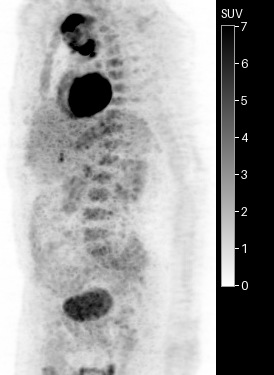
FDG PET of the trunk, maximum intensity projection, left anterior oblique view, rotated 60°, from the shoulders to the upper thighs; darker means more uptake.
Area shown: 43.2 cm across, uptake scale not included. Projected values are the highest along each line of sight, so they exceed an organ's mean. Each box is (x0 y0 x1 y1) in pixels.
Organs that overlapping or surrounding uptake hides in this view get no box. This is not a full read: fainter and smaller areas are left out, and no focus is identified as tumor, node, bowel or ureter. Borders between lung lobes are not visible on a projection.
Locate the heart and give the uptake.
At (53 67 113 128); peak above the display maximum of SUV 7.
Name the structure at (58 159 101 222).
Right kidney, SUV up to 5.2 here.
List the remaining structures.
Bladder: (60 287 115 327); SUV up to 6.8 here
Left kidney: (106 154 150 209); SUV up to 4.4 here
Liver: (21 96 112 186); around SUV 2.6 as projected
An area of increased uptake lies in the chest, right of the midline, covering (58 11 103 64); peak above the display maximum of SUV 7. A focus of increased uptake lies in the region below the hip bones, near the midline, at (106 365 114 374); SUV up to 5.9 here. There is a focus of increased uptake in the region below the hip bones, near the midline (SUV up to 5.4 here), at (78 368 86 374). There is a focus of increased uptake in the chest, near the midline (SUV up to 4.0 here), at (93 61 102 69).